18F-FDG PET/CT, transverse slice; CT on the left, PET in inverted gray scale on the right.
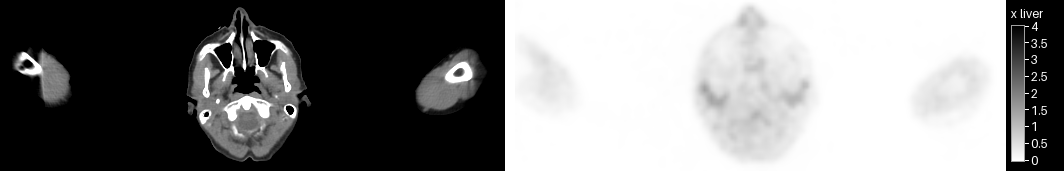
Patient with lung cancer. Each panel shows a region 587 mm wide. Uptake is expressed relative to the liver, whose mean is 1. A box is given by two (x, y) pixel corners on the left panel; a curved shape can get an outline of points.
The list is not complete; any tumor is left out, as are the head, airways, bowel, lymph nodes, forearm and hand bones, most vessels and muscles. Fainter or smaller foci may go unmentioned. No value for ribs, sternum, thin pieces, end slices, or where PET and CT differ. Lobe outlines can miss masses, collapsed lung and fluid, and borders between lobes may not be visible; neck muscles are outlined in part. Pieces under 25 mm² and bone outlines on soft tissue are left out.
Level of the upper cervical spine.
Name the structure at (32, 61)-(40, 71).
Right humerus.
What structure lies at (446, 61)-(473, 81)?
Left humerus.
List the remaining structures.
Cervical vertebrae (parts of two levels): outline (245, 96) (267, 102) (269, 104) (268, 115) (262, 116) (266, 111) (263, 106) (257, 106) (251, 101) (244, 101) (230, 110) (235, 116) (230, 119) (225, 107) and (243, 102)-(249, 109)